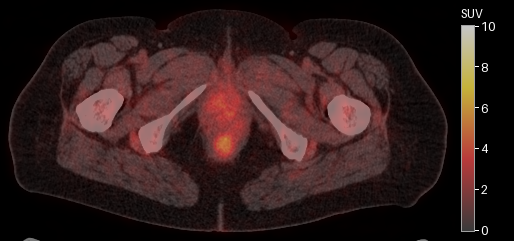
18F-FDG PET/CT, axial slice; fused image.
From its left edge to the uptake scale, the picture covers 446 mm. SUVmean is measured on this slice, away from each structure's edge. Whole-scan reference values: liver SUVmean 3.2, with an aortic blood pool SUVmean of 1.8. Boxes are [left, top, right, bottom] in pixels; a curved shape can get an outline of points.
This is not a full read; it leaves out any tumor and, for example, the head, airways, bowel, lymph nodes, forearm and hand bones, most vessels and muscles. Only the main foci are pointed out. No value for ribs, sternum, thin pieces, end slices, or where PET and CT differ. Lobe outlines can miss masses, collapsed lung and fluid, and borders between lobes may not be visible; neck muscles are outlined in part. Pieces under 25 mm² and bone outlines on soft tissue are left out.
The slice passes through the pelvis.
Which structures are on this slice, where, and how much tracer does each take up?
| Structure | Location | Uptake |
|---|---|---|
| left gluteus maximus | [245, 135, 384, 210] | SUVmean 0.7 |
| right gluteus maximus | [62, 131, 195, 204] | SUVmean 0.8 |
| left iliopsoas | [322, 80, 340, 97] | - |
| right iliopsoas | [107, 68, 127, 88] | SUVmean 1.4 |
| left inferior pubic (ischiopubic) ramus and ischium | outline 248,91 258,95 279,122 306,138 300,161 284,154 281,140 251,101 | SUVmean 1.3 |
| right inferior pubic (ischiopubic) ramus and ischium | outline 202,85 206,85 203,90 170,118 161,147 156,151 145,151 140,142 140,128 169,114 | SUVmean 1.5 |
| left femur | [328, 95, 370, 135] | SUVmean 1.6 |
| right femur | [76, 89, 123, 131] | SUVmean 1.5 |
There is also increased uptake at [220, 137, 228, 147] (peak SUV 5.4 in this picture), outside the named organs.